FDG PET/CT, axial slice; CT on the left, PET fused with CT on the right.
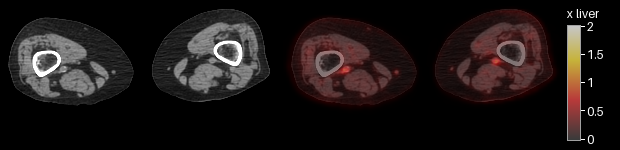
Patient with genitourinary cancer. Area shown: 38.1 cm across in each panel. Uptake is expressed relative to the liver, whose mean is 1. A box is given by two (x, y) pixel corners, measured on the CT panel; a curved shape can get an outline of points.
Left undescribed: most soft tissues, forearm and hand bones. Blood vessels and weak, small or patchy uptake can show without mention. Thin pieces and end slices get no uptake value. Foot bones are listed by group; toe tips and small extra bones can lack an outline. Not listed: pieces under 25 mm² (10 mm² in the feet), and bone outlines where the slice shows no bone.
Thighs.
| Structure | Location | Uptake |
|---|---|---|
| left femur | (213, 41)-(242, 65) | mean uptake 0.1 times the liver's |
| right femur | (32, 51)-(60, 76) | mean uptake 0.1 times the liver's |